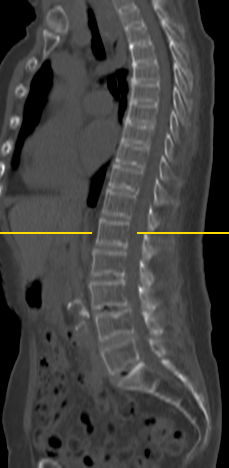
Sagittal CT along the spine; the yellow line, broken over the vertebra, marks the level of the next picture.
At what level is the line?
Level: L1.
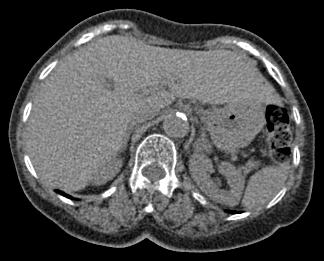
CT, axial slice, soft-tissue window.
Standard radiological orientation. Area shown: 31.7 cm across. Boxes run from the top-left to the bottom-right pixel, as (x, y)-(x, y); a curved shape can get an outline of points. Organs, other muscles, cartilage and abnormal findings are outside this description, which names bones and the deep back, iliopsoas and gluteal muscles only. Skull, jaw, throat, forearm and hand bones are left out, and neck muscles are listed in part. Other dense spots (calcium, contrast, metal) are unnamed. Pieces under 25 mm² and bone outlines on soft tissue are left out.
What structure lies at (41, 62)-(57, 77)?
Right 8th rib.
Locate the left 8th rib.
At (293, 106)-(298, 122).
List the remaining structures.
Left 11th rib: (227, 212)-(249, 219)
Right deep back muscles: (81, 191)-(143, 228)
Right 11th rib: (58, 195)-(72, 204)
Left 10th rib: (267, 188)-(285, 207)
L1 vertebra: (129, 134)-(181, 196) and (145, 205)-(152, 211)
Left deep back muscles: (156, 192)-(209, 231)
Right 7th rib: (79, 34)-(92, 42)
Left 9th rib: (295, 146)-(298, 164)
Left 7th rib: (266, 60)-(283, 84)
Right 10th rib: (24, 155)-(35, 176)
Left 12th rib: (193, 194)-(206, 204)
Right 9th rib: (24, 103)-(31, 121)
Right 12th rib: (102, 188)-(114, 196)